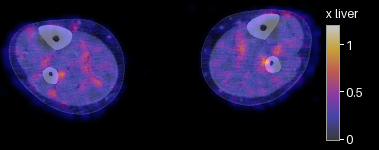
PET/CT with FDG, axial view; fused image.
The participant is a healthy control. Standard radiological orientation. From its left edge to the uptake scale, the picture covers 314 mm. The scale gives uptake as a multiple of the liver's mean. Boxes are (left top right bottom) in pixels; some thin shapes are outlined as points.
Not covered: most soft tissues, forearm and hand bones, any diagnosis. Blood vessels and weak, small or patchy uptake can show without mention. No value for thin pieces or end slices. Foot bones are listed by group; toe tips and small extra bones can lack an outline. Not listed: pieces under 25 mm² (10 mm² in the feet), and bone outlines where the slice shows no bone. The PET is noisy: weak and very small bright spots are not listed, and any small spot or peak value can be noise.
Lower legs.
Structures:
- Left fibula: (265 56 280 72); mean uptake 0.2 times the liver's
- Right fibula: (43 67 57 84)
- Left tibia: (247 13 279 39); mean uptake 0.1 times the liver's
- Right tibia: (39 25 71 49); mean uptake 0.1 times the liver's